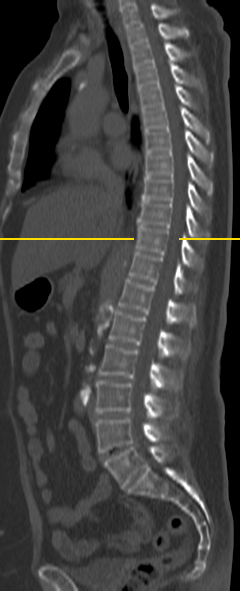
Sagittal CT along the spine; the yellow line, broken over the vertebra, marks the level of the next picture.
The line runs through the body of T11.
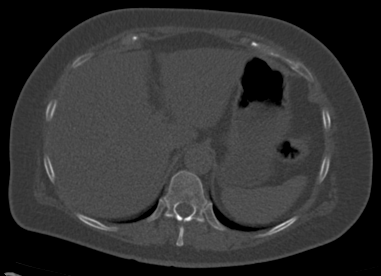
Axial CT, bone window.
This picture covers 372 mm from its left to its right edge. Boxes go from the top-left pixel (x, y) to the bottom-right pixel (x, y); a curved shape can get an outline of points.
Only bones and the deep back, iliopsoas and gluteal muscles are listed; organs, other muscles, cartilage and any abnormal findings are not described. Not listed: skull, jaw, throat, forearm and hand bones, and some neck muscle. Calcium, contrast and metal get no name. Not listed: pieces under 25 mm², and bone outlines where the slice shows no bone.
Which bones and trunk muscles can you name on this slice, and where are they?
Structures:
Part of T10: (177, 228) to (182, 246)
T11 vertebra: (165, 171) to (205, 229)
Left 7th rib: (292, 63) to (311, 78)
Left 8th rib: (323, 108) to (330, 127)
Left 9th rib: (320, 156) to (328, 181)
Left 10th rib: (255, 216) to (298, 236)
Left 11th rib: (204, 203) to (225, 230)
Right 7th rib: (72, 53) to (91, 67)
Right 8th rib: (46, 99) to (56, 119)
Right 9th rib: (43, 154) to (53, 181)
Right 10th rib: (75, 213) to (116, 230)
Right 11th rib: (146, 199) to (165, 221)
Left deep back muscles: (186, 227) to (234, 249)
Right deep back muscles: (131, 223) to (176, 242)